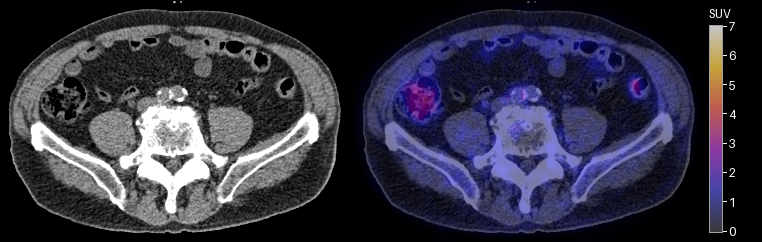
18F-FDG PET/CT, axial view; CT on the left, PET fused with CT on the right.
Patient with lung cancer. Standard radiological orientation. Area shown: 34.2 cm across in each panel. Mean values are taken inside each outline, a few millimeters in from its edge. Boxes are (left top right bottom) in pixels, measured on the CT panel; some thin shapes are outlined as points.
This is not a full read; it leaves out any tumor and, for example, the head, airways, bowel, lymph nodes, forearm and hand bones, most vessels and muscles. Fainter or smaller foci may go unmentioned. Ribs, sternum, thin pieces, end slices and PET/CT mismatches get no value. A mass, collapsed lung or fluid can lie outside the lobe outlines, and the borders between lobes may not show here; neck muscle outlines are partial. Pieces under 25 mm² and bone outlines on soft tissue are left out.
The slice passes through the pelvis.
Anatomy and uptake:
- Left common iliac artery: (171 86 186 100)
- Right common iliac artery: (156 88 172 102)
- Right common iliac vein: (138 98 150 111)
- Left deep back muscles: (181 185 215 221); SUVmean about 0.7
- Right deep back muscles: (130 180 164 222); SUVmean about 0.6
- Left gluteus medius: (238 148 306 193); SUVmean about 0.5
- Right gluteus medius: outline 45,154 86,172 103,194 93,196 59,179 42,162 41,157; SUVmean about 0.7
- Left psoas: (208 108 249 148); SUVmean about 0.7
- Left iliacus: (247 141 266 151)
- Right psoas: (91 111 133 153); SUVmean about 0.9
- Left ilium: outline 307,111 314,112 317,117 317,139 314,142 305,140 294,150 268,160 233,189 230,201 219,202 218,186 230,166 245,155 275,145 295,128; SUVmean about 1.0
- Right ilium: outline 48,130 65,145 110,166 126,194 123,208 111,201 108,192 86,170 46,148 34,148 31,137; SUVmean about 1.1
- Sacrum: (214 158 224 167)
- Vertebra: outline 150,108 168,111 189,108 203,144 220,157 213,162 203,154 196,156 193,151 173,156 153,151 149,155 150,160 163,166 173,177 191,161 206,174 206,177 193,179 178,188 173,211 168,211 165,205 168,189 161,182 142,176 150,161 145,159 138,164 127,164 121,159 141,147 144,137 141,131 148,125 142,115; SUVmean about 0.8